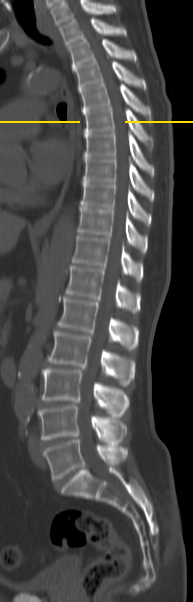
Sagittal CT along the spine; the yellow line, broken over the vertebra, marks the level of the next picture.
The line crosses the T6 vertebral body.
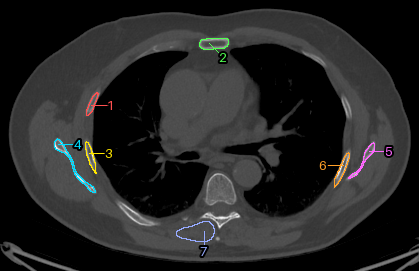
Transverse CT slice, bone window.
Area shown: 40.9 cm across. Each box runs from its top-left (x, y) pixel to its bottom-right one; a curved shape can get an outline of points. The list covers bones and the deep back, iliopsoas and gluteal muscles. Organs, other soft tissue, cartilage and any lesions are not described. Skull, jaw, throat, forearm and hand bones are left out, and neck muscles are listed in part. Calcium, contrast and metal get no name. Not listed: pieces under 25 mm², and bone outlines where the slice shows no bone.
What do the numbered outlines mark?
1: right 4th rib
2: sternum
3: right 5th rib
4: right scapula
5: left scapula
6: left 6th rib
7: right deep back muscles
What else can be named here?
T6 vertebra: (205, 173) to (235, 204) and (199, 213) to (239, 227)
Left 4th rib: (305, 53) to (326, 67)
Left 5th rib: (342, 97) to (351, 119)
Right 3rd rib: (135, 46) to (157, 59)
Right 6th rib: (118, 202) to (158, 226)
Left deep back muscles: (224, 221) to (264, 243)